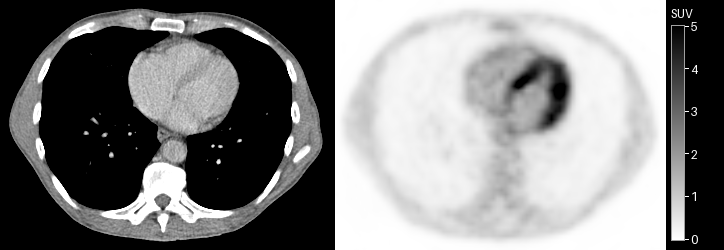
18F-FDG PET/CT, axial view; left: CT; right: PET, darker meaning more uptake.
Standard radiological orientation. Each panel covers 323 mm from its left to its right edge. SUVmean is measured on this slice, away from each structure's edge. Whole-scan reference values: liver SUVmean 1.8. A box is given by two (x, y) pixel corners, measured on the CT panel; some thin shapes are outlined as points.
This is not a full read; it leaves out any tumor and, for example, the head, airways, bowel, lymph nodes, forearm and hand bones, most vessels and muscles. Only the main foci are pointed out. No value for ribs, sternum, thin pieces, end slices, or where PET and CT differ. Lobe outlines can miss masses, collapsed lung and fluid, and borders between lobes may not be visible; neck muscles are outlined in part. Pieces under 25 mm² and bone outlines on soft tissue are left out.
The slice passes through the chest.
Left lower lobe (186, 84)-(291, 209): SUVmean 0.3, well below the liver. Right lower lobe (39, 81)-(158, 209): SUVmean 0.3, well below the liver. Right middle lobe, (44, 27)-(168, 104), SUVmean 0.2, well below the liver. The left upper lobe is at (196, 28)-(289, 95), SUVmean 0.2, well below the liver. The myocardium is at outline (213, 55) (229, 56) (237, 64) (242, 75) (242, 89) (231, 111) (222, 120) (207, 126) (204, 121) (226, 103) (232, 92) (230, 68) (225, 63) (213, 64) (178, 95) (176, 85) (195, 65), SUVmean 4.0, well above the liver. Left atrium (166, 99)-(202, 129): SUVmean 1.6, similar to the liver. The right atrium is at (126, 55)-(174, 118), SUVmean 1.5, below the liver. Left ventricle (179, 64)-(232, 120): SUVmean 3.0, above the liver. Right ventricle (152, 41)-(215, 86): SUVmean 1.8, similar to the liver. Aorta (163, 139)-(186, 161): SUVmean 1.3, below the liver. The left deep back muscles are at (167, 218)-(218, 237), SUVmean 0.8. Right deep back muscles, (113, 218)-(158, 237), SUVmean 1.0. Left scapula: (294, 146)-(309, 162). The sternum is at (152, 18)-(183, 32). The vertebrae (parts of two levels) are at (130, 162)-(195, 223) and (158, 213)-(168, 231). Right ribs: (69, 24)-(92, 38) and (38, 61)-(49, 81) and (33, 104)-(40, 123) and (36, 139)-(43, 158) and (53, 176)-(77, 208) and outline (141, 193) (144, 196) (144, 202) (129, 217) (118, 218) (104, 215) (106, 212) (129, 206). Left ribs: (243, 28)-(268, 43) and (287, 62)-(295, 81) and (292, 102)-(299, 123) and (284, 138)-(292, 155) and (256, 173)-(279, 203) and outline (183, 192) (201, 207) (229, 212) (229, 214) (220, 217) (197, 216) (182, 203) (180, 196).